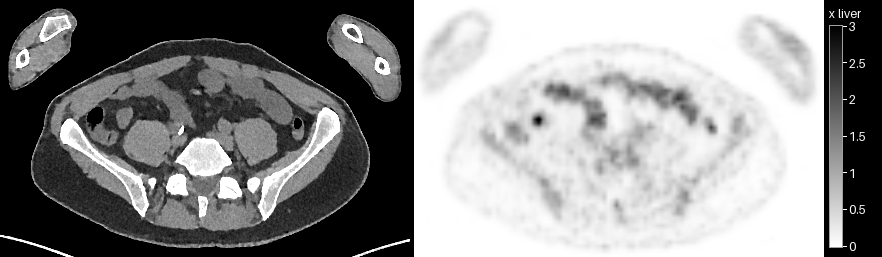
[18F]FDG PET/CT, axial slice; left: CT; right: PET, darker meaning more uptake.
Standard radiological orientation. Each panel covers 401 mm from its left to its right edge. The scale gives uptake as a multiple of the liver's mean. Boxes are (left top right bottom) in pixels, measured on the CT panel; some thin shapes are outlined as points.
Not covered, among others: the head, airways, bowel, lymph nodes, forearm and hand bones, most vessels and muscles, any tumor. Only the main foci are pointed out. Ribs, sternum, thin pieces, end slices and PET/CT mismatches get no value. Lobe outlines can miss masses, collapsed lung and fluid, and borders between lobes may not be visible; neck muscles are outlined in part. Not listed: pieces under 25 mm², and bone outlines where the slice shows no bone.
Pelvis.
On this slice:
Left iliac artery: (218 120 231 131)
Right iliac artery: (169 120 184 134)
Left iliac vein: (208 130 233 149); mean uptake 0.8 times the liver's
Right iliac vein: (171 135 185 146)
Left deep back muscles: (211 201 254 228); mean uptake 0.3 times the liver's
Right deep back muscles: (154 194 196 226); mean uptake 0.3 times the liver's
Left gluteus medius: outline 334,140 336,148 327,166 293,196 281,200 281,190 286,183; mean uptake 0.3 times the liver's
Right gluteus medius: outline 69,150 82,153 110,172 122,184 127,197 118,196 89,176 72,160; mean uptake 0.2 times the liver's
Left psoas: (234 120 274 160); mean uptake 0.3 times the liver's
Left iliacus: outline 309,137 307,146 299,156 287,165 277,169 269,169 272,163 301,146
Right psoas: (124 121 168 162); mean uptake 0.3 times the liver's
Right iliacus: (104 153 130 166)
Left ilium: outline 322,106 329,106 337,112 340,128 284,182 271,214 262,220 258,205 264,178 291,165 307,150; mean uptake 0.8 times the liver's
Right ilium: outline 67,117 76,120 86,141 104,159 140,175 149,203 145,217 141,217 133,207 129,192 119,177 60,138 60,126; mean uptake 0.8 times the liver's
Sacrum: (245 177 260 193) and (221 177 240 191) and (167 175 185 187) and (147 177 155 188)
Vertebra: (178 139 231 174) and (172 185 185 193) and (221 186 235 197) and (199 198 206 214); mean uptake 0.9 times the liver's
There is increased uptake outside the named organs at (120 116 127 124), (261 94 268 100) and (147 89 153 94) (highest among them: peak above 3 times the liver's mean, the top of the scale).